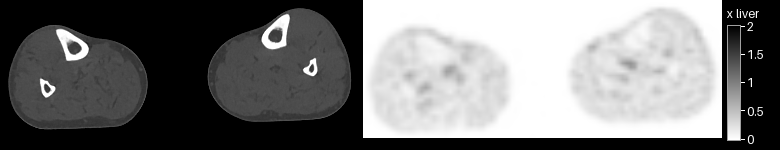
FDG PET/CT, transverse slice (bone window); CT on the left, PET in inverted gray scale on the right.
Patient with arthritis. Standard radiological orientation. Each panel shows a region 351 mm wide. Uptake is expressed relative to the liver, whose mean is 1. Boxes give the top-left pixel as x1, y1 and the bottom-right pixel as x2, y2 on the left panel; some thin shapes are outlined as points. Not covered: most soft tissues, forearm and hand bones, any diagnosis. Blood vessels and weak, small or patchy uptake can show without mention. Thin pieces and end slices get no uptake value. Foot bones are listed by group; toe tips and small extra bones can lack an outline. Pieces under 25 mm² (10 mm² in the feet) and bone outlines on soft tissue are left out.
The slice passes through the lower legs.
On this slice:
Left fibula: x1=303 y1=57 x2=317 y2=75
Right fibula: x1=39 y1=77 x2=55 y2=96
Left tibia: x1=261 y1=13 x2=290 y2=50; about 0.1 x liver
Right tibia: x1=56 y1=28 x2=88 y2=61; about 0.1 x liver